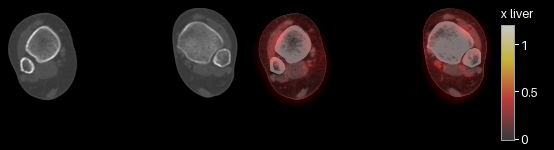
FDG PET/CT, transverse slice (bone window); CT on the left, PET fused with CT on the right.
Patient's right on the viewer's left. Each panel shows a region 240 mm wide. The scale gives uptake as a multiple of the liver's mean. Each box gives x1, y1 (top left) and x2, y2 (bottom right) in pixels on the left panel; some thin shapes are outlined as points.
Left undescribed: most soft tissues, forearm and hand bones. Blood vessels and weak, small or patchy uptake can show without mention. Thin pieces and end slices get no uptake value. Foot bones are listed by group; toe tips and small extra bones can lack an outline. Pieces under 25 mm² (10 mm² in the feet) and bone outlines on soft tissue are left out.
The slice passes through the lower legs.
On this slice:
Left fibula: x1=212 y1=47 x2=230 y2=66; mean uptake 0.1 times the liver's
Right fibula: x1=20 y1=56 x2=34 y2=73
Left tibia: x1=178 y1=22 x2=223 y2=64; mean uptake 0.1 times the liver's
Right tibia: x1=25 y1=25 x2=60 y2=63; mean uptake 0.1 times the liver's